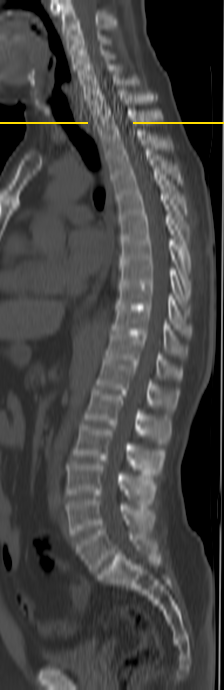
Sagittal CT along the spine; the yellow line, broken over the vertebra, marks the level of the next picture.
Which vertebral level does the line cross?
The line crosses the T1 vertebral body.
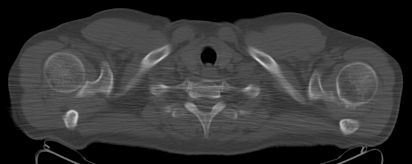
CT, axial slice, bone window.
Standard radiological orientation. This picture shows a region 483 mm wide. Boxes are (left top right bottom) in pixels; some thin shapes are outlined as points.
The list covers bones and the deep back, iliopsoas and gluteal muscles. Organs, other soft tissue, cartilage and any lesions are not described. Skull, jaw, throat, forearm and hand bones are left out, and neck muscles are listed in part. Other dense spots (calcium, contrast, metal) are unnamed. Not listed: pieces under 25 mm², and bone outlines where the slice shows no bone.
The T1 vertebra is at (189 79 220 98) and outline 185,104 195,107 203,113 209,112 212,108 223,107 212,117 205,135 201,122. The part of T2 is at (225 109 236 118) and (172 108 184 116) and (213 103 223 107) and (186 103 195 106). Left 1st rib: (239 85 259 97) and (225 85 230 89). The right 1st rib is at (151 84 172 95) and (176 83 186 89). The right 2nd rib is at (166 106 171 111). Left clavicle: outline 250,47 268,55 301,98 288,93 279,79 251,55. Right clavicle: outline 165,45 169,45 168,53 138,76 133,86 126,90 125,85 137,76 142,60 152,51. The left humerus is at (333 62 377 108). Right humerus: (44 51 85 95). Left scapula at (307 74 340 104) and (339 118 359 133). Right scapula at (71 64 112 97) and (63 109 78 128). Left deep back muscles: (211 115 238 137). The right deep back muscles are at (171 114 198 135).